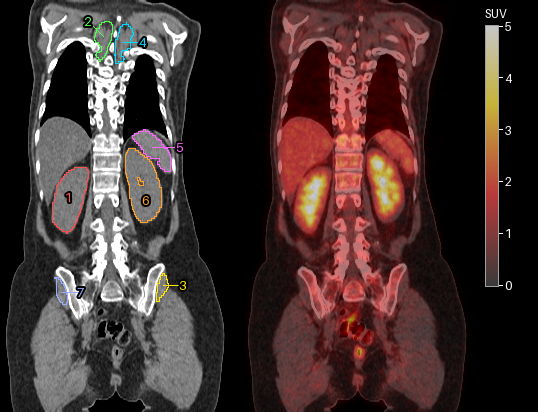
18F-FDG PET/CT, coronal view; left: CT; right: fused PET/CT.
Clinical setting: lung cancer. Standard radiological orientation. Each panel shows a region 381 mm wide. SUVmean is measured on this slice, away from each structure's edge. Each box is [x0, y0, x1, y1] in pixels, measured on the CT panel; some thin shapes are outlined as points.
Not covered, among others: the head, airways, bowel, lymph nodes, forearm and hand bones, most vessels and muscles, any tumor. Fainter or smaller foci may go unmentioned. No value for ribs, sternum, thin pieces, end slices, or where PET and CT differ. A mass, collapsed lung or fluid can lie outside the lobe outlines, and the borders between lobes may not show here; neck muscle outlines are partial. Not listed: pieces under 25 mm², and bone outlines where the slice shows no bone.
The plane lies in the back part of the trunk.
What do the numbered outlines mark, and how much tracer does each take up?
1: right kidney, SUVmean 3.2
2: right deep back muscles, SUVmean 0.7
3: left gluteus medius, SUVmean 0.6
4: left deep back muscles, SUVmean 0.6
5: spleen, SUVmean 1.9
6: left kidney, SUVmean 2.8
7: right gluteus medius, SUVmean 0.6
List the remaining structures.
Liver: [40, 118, 89, 203]; SUVmean 1.8
Left lower lobe: [123, 54, 166, 141]; SUVmean 0.7
Right lower lobe: [41, 47, 90, 136]; SUVmean 0.6
Right upper lobe: [68, 41, 81, 48]
Left gluteus maximus: [145, 290, 197, 402]; SUVmean 0.6
Right gluteus maximus: [33, 296, 86, 411]; SUVmean 0.6
Left psoas: [121, 184, 128, 216]
Right psoas: [85, 195, 91, 220]
Left ilium: [140, 262, 163, 314]; SUVmean 1.2
Right ilium: outline 59,266 68,270 73,277 78,299 84,309 80,317 76,317 69,306 67,288 55,271; SUVmean 1.3
Sacrum: [79, 272, 101, 312] and [120, 272, 142, 310] and [100, 283, 123, 301]; SUVmean 1.4
Left scapula: outline 164,24 166,24 169,31 175,36 185,32 183,40 175,45 172,52 172,65 170,60 173,41 171,36 165,31
Right scapula: outline 64,15 66,15 66,18 60,23 57,23 53,28 49,50 47,51 48,36 41,27 41,19 44,19 48,24 55,24 61,21; SUVmean 1.0
Vertebrae (parts of 16 levels): [117, 17, 120, 21] and [114, 32, 116, 36] and [109, 43, 113, 51] and [92, 43, 98, 51] and [124, 51, 127, 57] and [104, 56, 111, 65] and [90, 58, 97, 66] and [118, 62, 125, 70] and [98, 67, 111, 78] and [92, 75, 120, 89] and [92, 90, 118, 102] and [93, 101, 102, 113] and [107, 103, 118, 115] and [95, 114, 101, 128] and [109, 114, 116, 128] and [93, 135, 119, 151] and [93, 154, 120, 169] and [93, 172, 119, 190] and [93, 195, 103, 207] and [109, 195, 117, 205] and [90, 217, 102, 229] and [112, 217, 127, 229] and [112, 232, 127, 259] and [90, 234, 106, 261] and [92, 251, 106, 271] and [112, 251, 127, 269]; SUVmean 1.9
Right ribs: [77, 28, 80, 31] and [78, 37, 92, 48] and [56, 39, 73, 51] and [87, 52, 92, 63] and [48, 60, 56, 72] and [87, 67, 91, 78] and [42, 81, 48, 95] and [87, 82, 92, 93] and [88, 97, 92, 108] and [38, 103, 44, 119] and [90, 116, 94, 124] and [35, 131, 37, 145] and [35, 161, 39, 173] and [40, 191, 41, 198]
Left ribs: [145, 36, 155, 42] and outline 131,49 144,49 145,51 156,52 161,56 161,63 149,53 137,53 136,55 131,55 and [126, 60, 133, 68] and [156, 69, 163, 80] and [121, 71, 128, 81] and [119, 82, 125, 95] and [157, 86, 163, 98] and [118, 97, 123, 106] and [160, 105, 165, 119] and [118, 116, 122, 123] and [166, 127, 171, 143] and [172, 157, 175, 173] and [171, 191, 173, 199]
On PET there is increased uptake at [130, 159, 140, 169], [134, 176, 147, 205] and [145, 169, 147, 173], in or next to the left kidney (brightest of these: peak above SUV 5, the top of the scale). On PET there is increased uptake at [61, 178, 79, 214] and [66, 217, 69, 222], in or next to the right kidney (brightest of these: peak above SUV 5, the top of the scale).